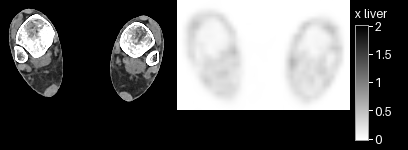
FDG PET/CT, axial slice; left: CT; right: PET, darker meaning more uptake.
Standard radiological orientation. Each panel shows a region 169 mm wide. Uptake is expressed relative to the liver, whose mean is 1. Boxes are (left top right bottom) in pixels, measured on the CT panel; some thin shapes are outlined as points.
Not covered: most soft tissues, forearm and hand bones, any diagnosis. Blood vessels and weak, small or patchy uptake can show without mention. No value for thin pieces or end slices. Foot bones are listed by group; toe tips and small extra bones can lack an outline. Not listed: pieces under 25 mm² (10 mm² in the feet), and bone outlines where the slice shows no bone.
The slice passes through the lower legs.
Left fibula at (146 49 159 65). Right fibula at (14 44 28 62). Left tibia, (118 21 154 59), mean uptake 0.1 times the liver's. Right tibia (15 14 54 57): mean uptake 0.1 times the liver's.